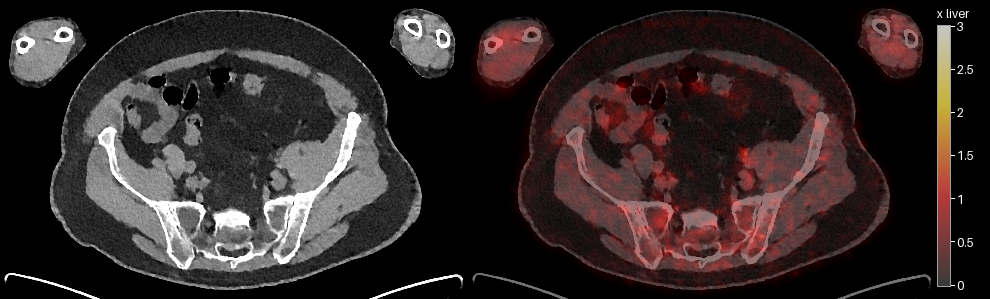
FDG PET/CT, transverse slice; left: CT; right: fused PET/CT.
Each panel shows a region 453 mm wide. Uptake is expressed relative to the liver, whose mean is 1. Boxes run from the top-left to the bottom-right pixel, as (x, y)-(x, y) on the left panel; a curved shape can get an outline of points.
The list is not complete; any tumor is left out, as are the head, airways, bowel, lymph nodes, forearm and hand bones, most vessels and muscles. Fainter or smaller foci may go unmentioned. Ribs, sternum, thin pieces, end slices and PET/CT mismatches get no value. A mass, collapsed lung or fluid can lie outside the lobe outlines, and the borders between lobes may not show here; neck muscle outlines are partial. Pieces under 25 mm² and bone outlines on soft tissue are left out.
Pelvic level.
Left iliac artery at (277, 159)-(282, 167). The right iliac artery is at (185, 161)-(195, 172). The left iliac vein is at (271, 173)-(286, 189). Right iliac vein at (187, 176)-(198, 187). The left paraspinal muscles are at (245, 258)-(270, 268). Right paraspinal muscles: (197, 258)-(227, 269). Left gluteus maximus, (299, 224)-(346, 258), about 0.3 x liver. The right gluteus maximus is at (131, 235)-(167, 261), about 0.2 x liver. Left gluteus medius outline (367, 139) (375, 150) (376, 166) (383, 182) (381, 189) (369, 200) (307, 237) (305, 229) (317, 202) (353, 171): about 0.3 x liver. Right gluteus medius outline (90, 161) (95, 162) (102, 174) (126, 195) (155, 216) (162, 232) (159, 240) (120, 220) (90, 197) (85, 184) (86, 165): about 0.3 x liver. Left gluteus minimus: (348, 127)-(366, 167). The right gluteus minimus is at (99, 152)-(109, 174). Left iliopsoas muscle, (280, 118)-(347, 189), about 0.3 x liver. Right iliopsoas muscle, (116, 147)-(186, 198), about 0.3 x liver. Left iliac bone outline (350, 112) (356, 112) (360, 117) (353, 151) (345, 168) (314, 198) (299, 246) (288, 262) (280, 263) (274, 253) (286, 234) (294, 203) (292, 198) (320, 183) (335, 165): about 0.5 x liver. Right iliac bone outline (106, 126) (114, 127) (114, 154) (122, 174) (149, 197) (170, 203) (167, 206) (177, 232) (193, 253) (187, 269) (178, 268) (166, 251) (165, 232) (155, 210) (112, 174) (108, 152) (99, 142) (99, 134): about 0.5 x liver. Sacrum, (169, 198)-(293, 268), about 0.6 x liver.